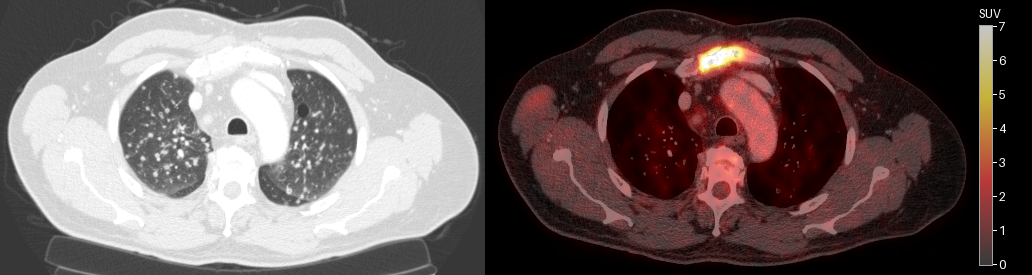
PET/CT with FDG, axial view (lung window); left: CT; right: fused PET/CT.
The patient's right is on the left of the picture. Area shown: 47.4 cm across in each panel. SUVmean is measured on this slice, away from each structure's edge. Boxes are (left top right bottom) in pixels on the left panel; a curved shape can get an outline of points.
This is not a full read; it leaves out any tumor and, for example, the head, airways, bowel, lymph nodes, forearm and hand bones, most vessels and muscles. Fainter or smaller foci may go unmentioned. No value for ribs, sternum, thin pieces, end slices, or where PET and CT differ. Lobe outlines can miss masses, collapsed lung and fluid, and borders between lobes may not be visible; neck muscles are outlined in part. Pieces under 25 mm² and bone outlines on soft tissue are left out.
Thoracic level.
Lower lobe of the left lung: (258 171 304 206). The upper lobe of the left lung is at (259 70 357 203), mean SUV 0.7. Upper lobe of the right lung, (119 70 212 197), mean SUV 0.6. Aorta, (231 79 287 158), mean SUV 2.0. The left paraspinal muscles are at (235 207 267 232), mean SUV 0.7. Right paraspinal muscles (188 202 223 230): mean SUV 0.7. Left scapula: outline 389,166 397,168 399,174 385,183 377,199 346,221 345,233 329,227 314,231 319,224 334,223 357,213 378,194 384,171. Right scapula: outline 73,148 81,151 84,175 98,194 140,217 142,224 132,218 115,221 116,211 113,206 100,198 83,180 79,164 65,158 66,151. Sternum: (212 46 272 72). The vertebrae (parts of two levels) are at (219 147 253 166) and outline 220,167 248,170 245,186 248,195 256,201 243,203 231,213 227,235 223,234 225,210 208,197 219,188, mean SUV 1.5. Right ribs: (187 61 197 77) and (136 62 164 83) and (110 105 118 141) and (121 170 141 197) and (210 171 216 182). Left ribs: (311 62 346 93) and (356 130 364 164) and (250 172 254 186) and (302 195 337 214).
There is a focus of increased uptake at the edge of the sternum (peak above the display maximum of SUV 7), at (209 44 254 73).